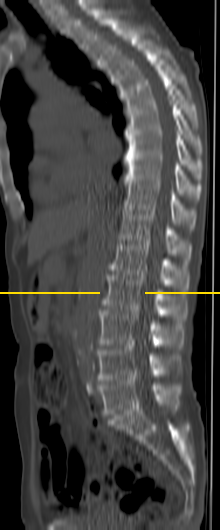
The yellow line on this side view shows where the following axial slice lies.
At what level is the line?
The line runs through the body of L2.
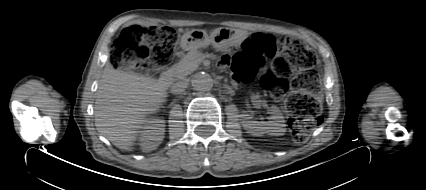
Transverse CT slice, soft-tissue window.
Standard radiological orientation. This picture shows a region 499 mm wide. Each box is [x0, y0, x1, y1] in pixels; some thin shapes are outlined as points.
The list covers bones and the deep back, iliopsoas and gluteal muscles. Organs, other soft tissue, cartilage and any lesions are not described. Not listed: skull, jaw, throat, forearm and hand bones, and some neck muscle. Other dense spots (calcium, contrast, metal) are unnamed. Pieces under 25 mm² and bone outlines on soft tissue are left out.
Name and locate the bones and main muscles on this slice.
Labeled structures:
L2 vertebra: [169, 98, 235, 146]
Left 9th rib: [326, 78, 332, 87]
Left 10th rib: [327, 95, 332, 104]
Left 11th rib: [314, 128, 322, 135]
Left 12th rib: [275, 152, 284, 155]
Right 8th rib: [98, 55, 105, 65]
Right 9th rib: [91, 82, 96, 91]
Right 10th rib: [87, 106, 91, 114]
Right 11th rib: [100, 137, 108, 144]
Right 12th rib: [134, 156, 142, 159]
Right humerus: [12, 101, 55, 140]
Left deep back muscles: [212, 143, 265, 169]
Right deep back muscles: [147, 147, 202, 170]
Left psoas: [226, 106, 239, 134]
Right psoas: [169, 107, 182, 138]